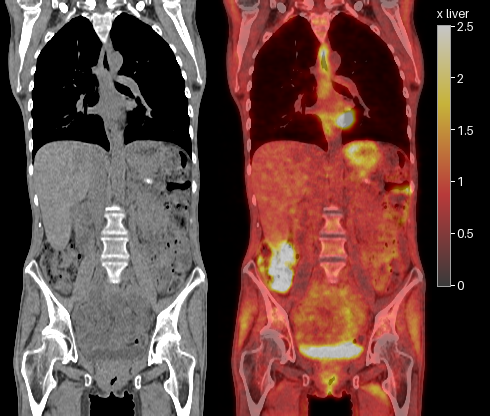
18F-FDG PET/CT, coronal reformat; CT on the left, PET fused with CT on the right.
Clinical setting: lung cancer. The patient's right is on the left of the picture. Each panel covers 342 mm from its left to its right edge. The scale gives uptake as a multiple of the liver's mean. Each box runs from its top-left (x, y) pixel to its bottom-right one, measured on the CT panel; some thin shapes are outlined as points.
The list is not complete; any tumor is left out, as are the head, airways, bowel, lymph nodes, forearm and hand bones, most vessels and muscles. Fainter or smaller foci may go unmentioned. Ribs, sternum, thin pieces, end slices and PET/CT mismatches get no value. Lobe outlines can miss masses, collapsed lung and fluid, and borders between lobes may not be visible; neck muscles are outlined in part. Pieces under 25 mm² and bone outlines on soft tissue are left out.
The plane lies in the middle of the trunk.
Left adrenal gland at (127, 172) to (134, 190). Urinary bladder, (82, 343) to (108, 361) and (118, 347) to (143, 361), peak above 2.5 times the liver's mean, the top of the scale. Liver (34, 141) to (94, 248) and (101, 148) to (106, 168): here 1.0 times the whole liver's mean. Left lower lobe, (124, 92) to (190, 155), mean uptake 0.3 times the liver's. The right lower lobe is at (32, 97) to (108, 155) and (88, 92) to (97, 106), mean uptake 0.3 times the liver's. Right middle lobe: outline (68, 99) (75, 100) (71, 104) (66, 104) (59, 108) (41, 111) (32, 117) (32, 109) (34, 107) (45, 105) (46, 103) (67, 101). Left upper lobe, (110, 13) to (183, 95), mean uptake 0.2 times the liver's. Right upper lobe, (32, 17) to (100, 106), mean uptake 0.3 times the liver's. Stomach, (125, 141) to (164, 175), mean uptake 1.6 times the liver's; in or next to it: peak uptake 2.5 times the liver's mean. Left atrium (96, 97) to (117, 115): mean uptake 1.0 times the liver's. The aorta is at (110, 129) to (124, 196) and (109, 54) to (122, 72), mean uptake 0.8 times the liver's. The left iliac vein is at (122, 268) to (139, 291) and (144, 300) to (148, 306), mean uptake 1.0 times the liver's. The right iliac vein is at (90, 266) to (102, 289) and (76, 298) to (79, 306), mean uptake 0.8 times the liver's. The inferior vena cava is at (88, 146) to (104, 209), mean uptake 0.9 times the liver's. Pulmonary artery: (124, 77) to (138, 93). Left gluteus medius, (188, 285) to (203, 348), mean uptake 1.1 times the liver's. Right gluteus medius (20, 279) to (37, 349): mean uptake 1.1 times the liver's. The left gluteus minimus is at (177, 302) to (191, 349), mean uptake 0.9 times the liver's. The right gluteus minimus is at outline (39, 292) (42, 292) (47, 300) (47, 323) (38, 338) (27, 348) (27, 343) (34, 333) (41, 314), mean uptake 0.9 times the liver's. Left iliopsoas, outline (133, 236) (136, 238) (139, 252) (148, 266) (148, 271) (153, 277) (155, 301) (158, 302) (161, 298) (170, 296) (179, 290) (172, 303) (168, 304) (163, 310) (156, 310) (142, 295) (133, 269) (130, 244), mean uptake 0.6 times the liver's. The right iliopsoas is at outline (93, 240) (95, 244) (94, 267) (90, 274) (89, 286) (84, 297) (76, 301) (67, 310) (58, 301) (53, 292) (64, 298) (72, 295) (81, 260) (88, 245), mean uptake 0.6 times the liver's. Left ilium and acetabulum outline (196, 266) (200, 268) (203, 280) (191, 288) (179, 304) (175, 324) (179, 340) (176, 342) (168, 340) (161, 344) (156, 349) (161, 361) (148, 364) (149, 347) (151, 346) (157, 317) (161, 311) (173, 303) (184, 287) (187, 286): mean uptake 0.8 times the liver's. Left inferior pubic (ischiopubic) ramus and ischium at (134, 375) to (140, 389). Right ilium and acetabulum outline (30, 260) (36, 262) (37, 269) (47, 288) (68, 313) (73, 344) (75, 345) (75, 363) (73, 361) (64, 361) (64, 356) (70, 349) (69, 345) (66, 342) (64, 344) (56, 336) (46, 336) (43, 331) (50, 321) (49, 305) (43, 290) (34, 277) (25, 271): mean uptake 0.8 times the liver's. Right inferior pubic (ischiopubic) ramus: (84, 373) to (90, 385). The left clavicle is at (136, 2) to (143, 10). Right clavicle at (59, 2) to (66, 12). Left femur, (155, 337) to (194, 415), mean uptake 0.5 times the liver's. Right femur, (21, 334) to (66, 415), mean uptake 0.5 times the liver's. The left humerus is at (162, 0) to (180, 5). The right humerus is at (17, 0) to (40, 10), mean uptake 0.2 times the liver's. Left scapula, outline (163, 4) (165, 6) (179, 4) (181, 18) (189, 37) (200, 81) (197, 80) (194, 60) (180, 38) (174, 22) (165, 12), mean uptake 0.6 times the liver's. Right scapula outline (38, 7) (39, 14) (33, 22) (33, 25) (31, 26) (28, 44) (23, 54) (22, 65) (18, 73) (20, 87) (17, 91) (16, 88) (18, 83) (18, 71) (20, 68) (19, 47) (24, 21) (24, 11) (31, 11) (32, 9) (37, 9) and (52, 0) to (57, 6): mean uptake 0.6 times the liver's. Vertebrae (parts of 8 levels), (86, 0) to (94, 1) and (107, 0) to (111, 1) and (107, 0) to (124, 6) and (76, 2) to (94, 8) and (93, 13) to (110, 29) and (95, 28) to (108, 40) and (107, 206) to (118, 209) and (102, 214) to (126, 233) and (101, 238) to (128, 258) and (102, 262) to (126, 282), mean uptake 1.1 times the liver's. Right ribs: (83, 13) to (90, 18) and (45, 34) to (53, 40) and (34, 51) to (39, 57) and (30, 67) to (34, 74) and (29, 82) to (33, 91) and (27, 99) to (31, 110) and (29, 118) to (31, 128) and (29, 139) to (31, 151) and (29, 163) to (31, 173) and (34, 195) to (37, 203). Left ribs: (127, 4) to (139, 16) and (113, 11) to (119, 18) and (152, 26) to (161, 35) and (169, 45) to (175, 51) and (176, 56) to (181, 66) and (182, 71) to (186, 80) and (184, 88) to (189, 96) and (187, 105) to (192, 117) and (189, 126) to (192, 138) and (192, 152) to (195, 162) and (193, 180) to (195, 190).
On PET there is increased uptake at (82, 341) to (142, 359), in or next to the urinary bladder (peak above 2.5 times the liver's mean, the top of the scale).
An area of increased uptake lies in the chest, near the midline, next to the right upper lobe and the aorta, covering (100, 43) to (110, 80); peak above 2.5 times the liver's mean, the top of the scale. Focal uptake in the chest, near the midline, next to the right lower lobe, at (105, 126) to (112, 134): peak uptake 1.7 times the liver's mean. A focus of increased uptake lies in the chest, near the midline, at (102, 81) to (111, 89); peak uptake 1.6 times the liver's mean.
There is increased uptake at (50, 242) to (75, 291) (peak above 2.5 times the liver's mean, the top of the scale).